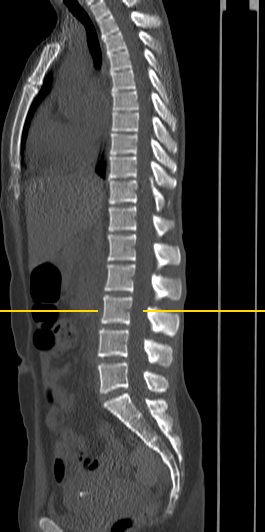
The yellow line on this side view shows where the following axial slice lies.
The line crosses the L3 vertebral body.
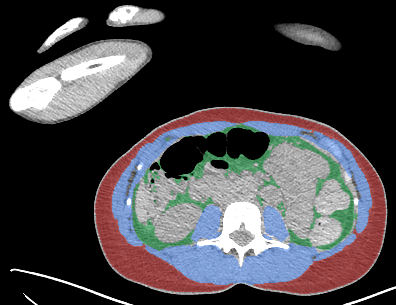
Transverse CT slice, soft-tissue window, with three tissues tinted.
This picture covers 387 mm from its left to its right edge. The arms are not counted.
Tissue areas on this L3 slice:
Red: subcutaneous fat, 102 cm²
Blue: skeletal muscle, 105 cm²
Green: visceral fat, 42 cm²